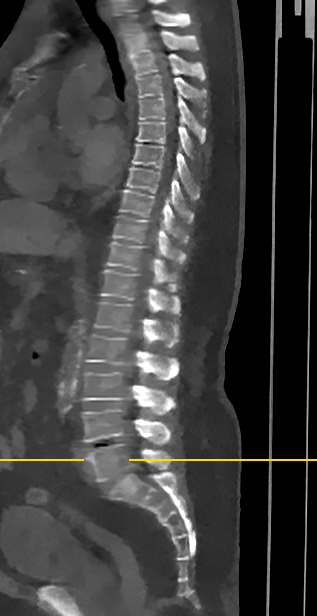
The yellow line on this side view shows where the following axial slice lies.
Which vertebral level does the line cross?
Level: L5.
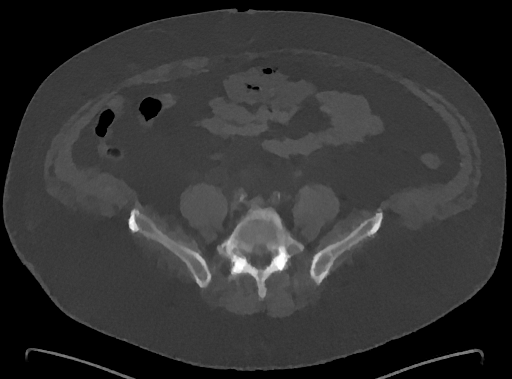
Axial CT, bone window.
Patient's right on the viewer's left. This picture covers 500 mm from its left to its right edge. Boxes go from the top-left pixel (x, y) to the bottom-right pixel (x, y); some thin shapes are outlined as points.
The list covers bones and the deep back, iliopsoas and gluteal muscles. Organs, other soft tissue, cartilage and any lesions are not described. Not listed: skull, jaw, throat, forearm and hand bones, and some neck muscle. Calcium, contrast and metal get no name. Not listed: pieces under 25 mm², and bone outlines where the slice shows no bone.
| Structure | Location |
|---|---|
| L5 vertebra | (218, 211) to (303, 297) |
| left ilium | outline (379, 211) (383, 212) (383, 222) (377, 233) (359, 240) (354, 247) (339, 254) (326, 276) (316, 285) (310, 277) (315, 254) (343, 240) |
| right ilium | outline (132, 208) (137, 208) (170, 240) (197, 252) (205, 260) (211, 275) (208, 287) (199, 288) (187, 264) (168, 248) (127, 227) (126, 220) |
| left deep back muscles | (269, 273) to (311, 314) |
| right deep back muscles | (211, 270) to (256, 311) |
| left gluteus medius | (341, 256) to (356, 265) |
| right gluteus medius | outline (140, 238) (159, 244) (180, 259) (187, 267) (187, 279) (178, 279) (153, 255) (141, 252) (135, 245) (135, 239) |
| left psoas | (292, 186) to (336, 235) |
| left iliopsoas | (324, 232) to (337, 242) |
| right psoas | (183, 186) to (227, 234) |
| right iliacus | outline (149, 213) (156, 213) (172, 226) (185, 230) (193, 238) (194, 245) (178, 242) (164, 234) (155, 225) |